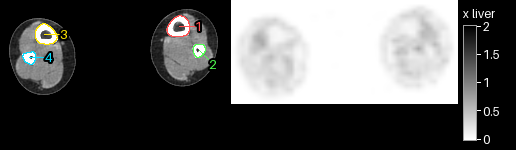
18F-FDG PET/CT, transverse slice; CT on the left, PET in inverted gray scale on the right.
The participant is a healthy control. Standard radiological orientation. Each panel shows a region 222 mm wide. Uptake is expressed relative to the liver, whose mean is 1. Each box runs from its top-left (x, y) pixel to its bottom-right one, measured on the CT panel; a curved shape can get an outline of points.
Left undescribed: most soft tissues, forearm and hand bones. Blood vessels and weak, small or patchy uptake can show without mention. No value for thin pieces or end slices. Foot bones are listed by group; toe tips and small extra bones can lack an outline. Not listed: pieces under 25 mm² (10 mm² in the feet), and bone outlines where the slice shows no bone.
Lower legs.
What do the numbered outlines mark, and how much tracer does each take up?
1: left tibia, mean uptake 0.1 times the liver's
2: left fibula
3: right tibia, mean uptake 0.1 times the liver's
4: right fibula